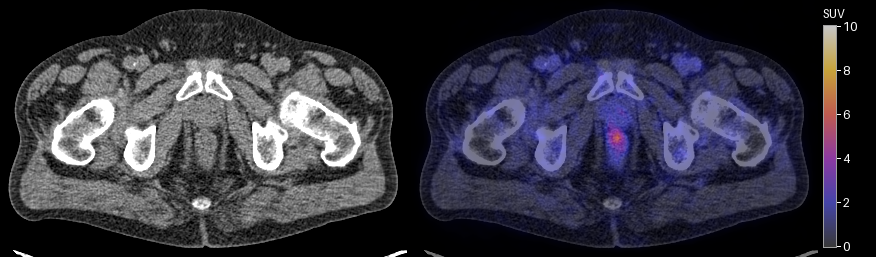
[18F]FDG PET/CT, axial slice; CT on the left, PET fused with CT on the right.
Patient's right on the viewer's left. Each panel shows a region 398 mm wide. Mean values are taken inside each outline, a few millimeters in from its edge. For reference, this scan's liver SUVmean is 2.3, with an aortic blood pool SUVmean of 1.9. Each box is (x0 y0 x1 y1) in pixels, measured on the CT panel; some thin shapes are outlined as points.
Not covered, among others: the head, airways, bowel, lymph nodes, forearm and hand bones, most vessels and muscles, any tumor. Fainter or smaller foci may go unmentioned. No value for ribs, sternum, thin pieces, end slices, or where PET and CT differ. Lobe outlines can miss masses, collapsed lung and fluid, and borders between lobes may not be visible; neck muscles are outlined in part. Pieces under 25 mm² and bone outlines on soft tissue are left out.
Pelvic level.
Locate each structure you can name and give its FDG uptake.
Structures:
Left femoral artery: (279 58 289 70)
Right femoral artery: (124 57 134 66)
Left femoral vein: (266 59 276 70)
Right femoral vein: (138 57 146 66)
Left gluteus maximus: (223 161 380 226); SUVmean 0.5
Right gluteus maximus: (26 164 177 226); SUVmean 0.5
Left iliopsoas: (295 65 331 101); SUVmean 0.7
Right iliopsoas: (86 61 120 89); SUVmean 0.8
Left ischium: (252 122 286 170); SUVmean 1.4
Left hip bone: (206 70 231 100); SUVmean 1.5
Right ischium: (124 125 155 170); SUVmean 1.4
Right pubic bone: (176 71 202 100); SUVmean 1.6
Coccyx or lowest sacrum: (192 199 209 209)
Left femur: (279 91 360 166); SUVmean 0.8
Right femur: (51 96 116 165); SUVmean 0.7
There is also increased uptake at (200 131 210 143) (peak SUV 6.2 in this picture), outside the named organs.